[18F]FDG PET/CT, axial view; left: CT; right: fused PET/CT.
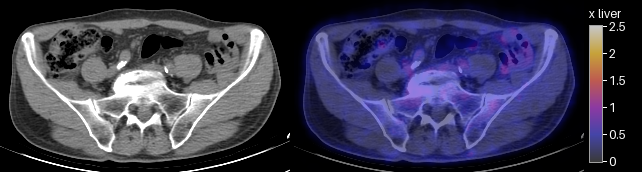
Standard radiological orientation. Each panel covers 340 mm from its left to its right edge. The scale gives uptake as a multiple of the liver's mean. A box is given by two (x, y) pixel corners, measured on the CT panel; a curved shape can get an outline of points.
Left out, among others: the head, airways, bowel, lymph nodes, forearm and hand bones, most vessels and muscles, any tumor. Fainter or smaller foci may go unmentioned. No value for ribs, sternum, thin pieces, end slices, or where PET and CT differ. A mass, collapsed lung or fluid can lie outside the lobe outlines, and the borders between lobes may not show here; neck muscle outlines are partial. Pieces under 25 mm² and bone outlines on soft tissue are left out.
The slice passes through the pelvis.
Anatomy and uptake:
- Left iliac artery: (163, 63)-(173, 74)
- Right iliac artery: (118, 50)-(129, 67)
- Left iliac vein: (144, 63)-(161, 73)
- Right iliac vein: (107, 66)-(118, 77)
- Left deep back muscles: (146, 127)-(168, 152); mean uptake 0.3 times the liver's
- Right deep back muscles: (115, 127)-(138, 152); mean uptake 0.2 times the liver's
- Left gluteus maximus: (188, 123)-(235, 149); mean uptake 0.3 times the liver's
- Right gluteus maximus: (51, 127)-(92, 150); mean uptake 0.2 times the liver's
- Left gluteus medius: outline (264, 54) (270, 59) (271, 70) (266, 88) (258, 100) (241, 113) (201, 126) (200, 122) (207, 113) (251, 76); mean uptake 0.3 times the liver's
- Right gluteus medius: outline (20, 62) (45, 90) (82, 122) (82, 131) (62, 126) (31, 106) (21, 83) (18, 71); mean uptake 0.3 times the liver's
- Left iliacus: outline (245, 53) (247, 59) (244, 68) (225, 85) (209, 92) (193, 89) (197, 83) (212, 80) (223, 70) (235, 71); mean uptake 0.4 times the liver's
- Left psoas: (173, 55)-(200, 79); mean uptake 0.3 times the liver's
- Right psoas: (82, 59)-(105, 83); mean uptake 0.2 times the liver's
- Right iliacus: (52, 80)-(89, 98); mean uptake 0.3 times the liver's
- Left ilium: outline (253, 29) (263, 34) (254, 64) (205, 111) (189, 136) (174, 148) (170, 132) (176, 120) (190, 105) (191, 96) (210, 95) (221, 91) (247, 65); mean uptake 0.5 times the liver's
- Right ilium: outline (28, 32) (33, 36) (35, 61) (43, 77) (70, 99) (89, 99) (97, 115) (110, 125) (114, 136) (110, 151) (98, 145) (80, 116) (30, 66) (22, 41) (22, 37); mean uptake 0.4 times the liver's
- Sacrum: (94, 82)-(189, 133); mean uptake 0.6 times the liver's
- Vertebra: (120, 71)-(160, 82)